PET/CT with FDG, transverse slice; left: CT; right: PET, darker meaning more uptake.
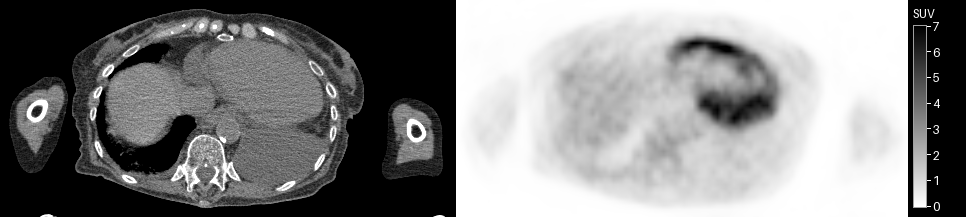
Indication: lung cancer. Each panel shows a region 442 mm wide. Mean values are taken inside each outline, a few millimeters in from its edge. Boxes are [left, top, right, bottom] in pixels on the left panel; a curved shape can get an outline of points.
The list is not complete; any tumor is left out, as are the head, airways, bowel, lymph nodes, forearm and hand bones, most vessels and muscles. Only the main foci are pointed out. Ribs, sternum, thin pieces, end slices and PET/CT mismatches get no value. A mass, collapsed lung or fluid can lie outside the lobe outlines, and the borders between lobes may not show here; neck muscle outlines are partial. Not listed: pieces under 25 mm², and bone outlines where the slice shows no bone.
The slice passes through the chest.
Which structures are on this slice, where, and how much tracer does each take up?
Structures:
- Liver: [142, 107, 159, 120] and [117, 111, 129, 118]
- Right lower lobe: outline 185,117 192,118 194,126 186,131 174,160 158,166 157,162 153,166 149,161 145,164 143,159 152,154 152,150 169,137 and [97, 102, 102, 125]
- Right middle lobe: [138, 45, 166, 60]
- Myocardium: outline 302,59 312,77 320,82 325,105 313,116 298,122 268,121 253,113 248,103 269,68 274,70 274,74 266,101 273,115 300,114 314,106 314,88 304,68 285,69; SUVmean 4.5
- Right atrium: [193, 64, 209, 83]
- Left ventricle: [267, 69, 314, 115]; SUVmean 4.4
- Right ventricle: [212, 39, 291, 103]; SUVmean 3.1
- Aorta: [217, 118, 240, 141]; SUVmean 1.9
- Inferior vena cava: [178, 87, 212, 115]; SUVmean 1.4
- Left deep back muscles: [212, 184, 257, 201]; SUVmean 1.1
- Right deep back muscles: [158, 184, 200, 200]
- Left humerus: [407, 118, 425, 141]; SUVmean 0.7
- Right humerus: [27, 99, 47, 122]; SUVmean 0.6
- Sternum: [220, 34, 230, 39]
- Vertebra: [183, 134, 226, 190]; SUVmean 2.2
- Right ribs: [123, 45, 139, 57] and [103, 65, 112, 75] and [93, 87, 102, 97] and [90, 107, 95, 120] and [95, 142, 102, 157] and [172, 166, 183, 180] and [123, 175, 135, 183]
- Left ribs: [309, 61, 322, 75] and [326, 84, 336, 97] and [330, 107, 337, 120] and [330, 127, 336, 140] and [315, 154, 323, 169] and [227, 163, 239, 180] and [277, 181, 294, 190]